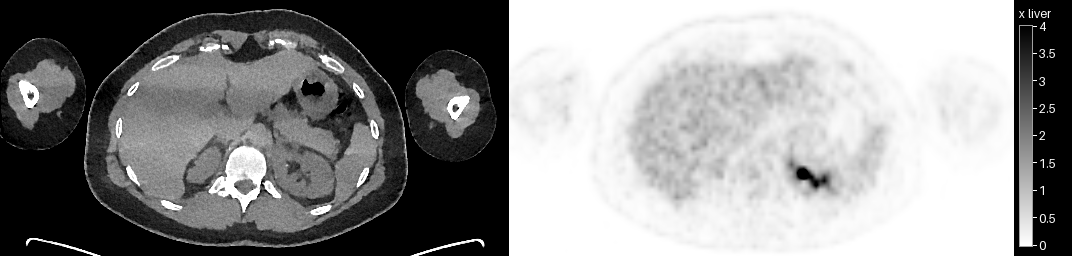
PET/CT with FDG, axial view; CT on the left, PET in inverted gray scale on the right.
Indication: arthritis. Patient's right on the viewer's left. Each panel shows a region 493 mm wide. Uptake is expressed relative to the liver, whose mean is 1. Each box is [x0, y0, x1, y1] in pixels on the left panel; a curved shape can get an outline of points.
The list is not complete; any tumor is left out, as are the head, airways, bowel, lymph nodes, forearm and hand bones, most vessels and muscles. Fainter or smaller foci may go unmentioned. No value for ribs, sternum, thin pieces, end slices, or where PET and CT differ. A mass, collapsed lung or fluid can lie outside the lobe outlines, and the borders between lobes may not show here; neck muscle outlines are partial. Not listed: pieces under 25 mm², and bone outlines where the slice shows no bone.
Abdominal level.
| Structure | Location | Uptake |
|---|---|---|
| left adrenal gland | [276, 136, 286, 141] | - |
| right adrenal gland | [215, 139, 226, 144] | - |
| left kidney | [275, 148, 334, 198] | mean uptake 1.3 times the liver's |
| right kidney | [186, 148, 220, 182] | - |
| liver | [123, 50, 315, 199] | here 1.0 times the whole liver's mean |
| pancreas | [275, 104, 337, 156] | mean uptake 0.5 times the liver's |
| spleen | [336, 125, 372, 198] | mean uptake 0.8 times the liver's |
| stomach | [293, 70, 337, 118] | mean uptake 0.4 times the liver's |
| aorta | [249, 125, 271, 146] | mean uptake 0.5 times the liver's |
| inferior vena cava | [215, 122, 241, 139] | mean uptake 0.8 times the liver's |
| portal and splenic vein | [215, 104, 221, 113] and [324, 121, 328, 131] | - |
| left deep back muscles | [248, 198, 308, 230] | mean uptake 0.2 times the liver's |
| right deep back muscles | [183, 197, 239, 225] | mean uptake 0.2 times the liver's |
| left humerus | [448, 94, 469, 118] | mean uptake 0.3 times the liver's |
| right humerus | [18, 79, 39, 107] | mean uptake 0.3 times the liver's |
| vertebra | [219, 147, 266, 212] | mean uptake 0.7 times the liver's |
| right ribs | [152, 55, 177, 70] and [127, 81, 137, 94] and [115, 118, 120, 136] and [126, 166, 139, 184] and [209, 177, 224, 193] and [161, 200, 180, 210] | - |
| left ribs | [320, 55, 344, 71] and [354, 83, 362, 96] and [371, 120, 377, 137] and [357, 168, 368, 187] and [264, 180, 280, 197] and [311, 205, 330, 214] | - |
On PET there is increased uptake at [281, 162, 320, 189], in or next to the left kidney (peak above 4 times the liver's mean, the top of the scale).